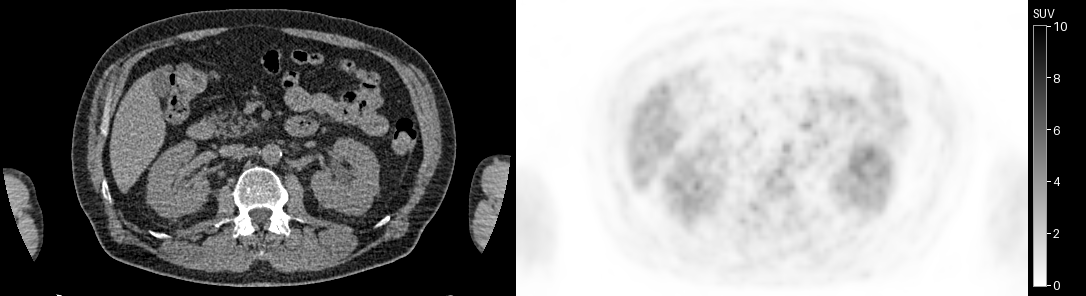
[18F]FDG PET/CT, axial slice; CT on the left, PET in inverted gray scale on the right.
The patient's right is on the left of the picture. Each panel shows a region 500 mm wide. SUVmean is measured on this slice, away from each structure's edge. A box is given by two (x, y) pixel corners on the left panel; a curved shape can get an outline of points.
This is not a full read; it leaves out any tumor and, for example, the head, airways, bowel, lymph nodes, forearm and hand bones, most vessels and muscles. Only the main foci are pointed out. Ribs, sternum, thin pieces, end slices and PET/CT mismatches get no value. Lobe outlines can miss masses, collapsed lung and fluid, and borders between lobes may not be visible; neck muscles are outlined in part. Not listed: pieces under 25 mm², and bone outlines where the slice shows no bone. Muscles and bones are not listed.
Abdominal level.
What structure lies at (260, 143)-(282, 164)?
Aorta, SUVmean about 2.2.
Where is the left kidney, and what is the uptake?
At (311, 139)-(379, 215); SUVmean about 2.6.
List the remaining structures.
Gallbladder: (152, 71)-(166, 96); SUVmean about 1.3
Right kidney: (147, 142)-(208, 218); SUVmean about 2.5
Liver: (109, 73)-(165, 192); SUVmean about 2.4
Pancreas: (217, 110)-(248, 136); SUVmean about 1.1
Inferior vena cava: (220, 143)-(243, 156)
On PET there is increased uptake at (336, 166)-(345, 175) and (349, 151)-(357, 160), in or next to the left kidney (brightest of these: peak SUV 4.6 in this picture).